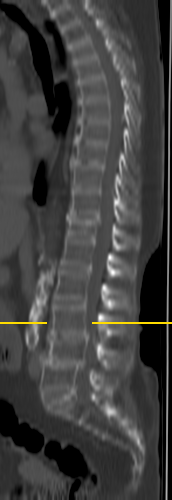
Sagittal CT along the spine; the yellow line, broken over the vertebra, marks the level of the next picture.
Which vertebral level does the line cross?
The slice is at L3.
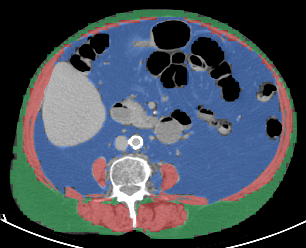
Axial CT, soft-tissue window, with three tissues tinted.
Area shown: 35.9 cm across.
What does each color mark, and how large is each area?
Red: skeletal muscle, 99 cm²
Green: subcutaneous fat, 118 cm²
Blue: visceral fat, 292 cm²